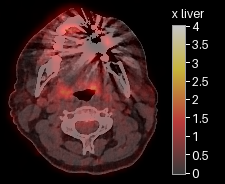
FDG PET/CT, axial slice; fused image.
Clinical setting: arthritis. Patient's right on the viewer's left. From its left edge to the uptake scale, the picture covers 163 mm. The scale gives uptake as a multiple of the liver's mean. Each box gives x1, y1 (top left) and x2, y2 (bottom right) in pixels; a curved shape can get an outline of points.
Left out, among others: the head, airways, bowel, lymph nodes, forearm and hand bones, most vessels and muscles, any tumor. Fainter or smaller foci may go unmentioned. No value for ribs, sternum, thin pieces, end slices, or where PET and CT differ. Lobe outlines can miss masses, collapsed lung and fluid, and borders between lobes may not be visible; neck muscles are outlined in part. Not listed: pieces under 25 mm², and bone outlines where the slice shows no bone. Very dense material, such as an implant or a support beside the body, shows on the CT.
Level of the middle cervical spine.
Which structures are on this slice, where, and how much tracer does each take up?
Cervical vertebra: x1=60 y1=106 x2=112 y2=153; mean uptake 0.6 times the liver's
There is a focus of increased uptake at the level of the middle of the neck, near the midline, in front of the spine (peak uptake 1.8 times the liver's mean), at x1=88 y1=84 x2=99 y2=92. Focal uptake at the level of the middle of the neck, right of the midline, in front of the spine, at x1=59 y1=87 x2=71 y2=96: peak uptake 1.8 times the liver's mean.